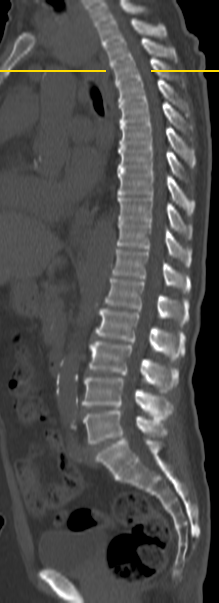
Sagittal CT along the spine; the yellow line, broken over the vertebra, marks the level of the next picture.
The line crosses the T4 vertebral body.
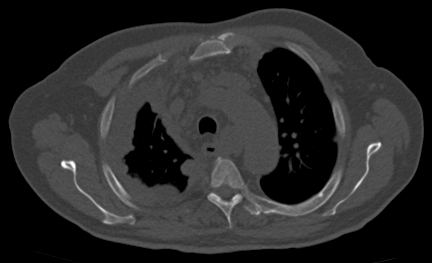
Transverse CT slice, bone window.
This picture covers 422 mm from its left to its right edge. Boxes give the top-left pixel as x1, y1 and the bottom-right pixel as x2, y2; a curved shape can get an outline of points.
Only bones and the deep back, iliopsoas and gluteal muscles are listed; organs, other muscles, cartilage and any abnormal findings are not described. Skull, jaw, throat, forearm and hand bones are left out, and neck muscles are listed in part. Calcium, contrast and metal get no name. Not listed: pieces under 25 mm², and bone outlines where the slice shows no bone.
The T4 vertebra is at x1=210 y1=157 x2=243 y2=187 and outline 209,194 215,194 226,202 232,199 240,199 229,211 229,222 223,209 207,198. The part of T5 is at x1=246 y1=205 x2=259 y2=213 and x1=233 y1=194 x2=240 y2=198. Left rib 3 at x1=287 y1=43 x2=319 y2=74. The left rib 4 is at x1=332 y1=100 x2=343 y2=136. The left rib 5 is at outline 340,169 339,182 331,195 319,207 302,215 263,212 242,189 244,184 253,195 281,205 299,205 319,194. Right rib 2: x1=129 y1=55 x2=165 y2=85. Right rib 3: x1=101 y1=99 x2=114 y2=138. Right rib 4 at outline 104,165 108,166 118,184 122,186 129,199 138,208 126,204 116,195 107,181. Sternum at x1=190 y1=33 x2=230 y2=60. Left scapula at outline 374,142 379,142 381,145 370,156 368,171 363,180 337,206 334,213 324,214 347,196 361,178 366,169 367,147. The right scapula is at outline 62,160 72,160 75,163 77,184 100,206 120,216 131,214 134,221 104,222 101,211 76,187 73,174 62,167. The left paraspinal muscles are at x1=233 y1=206 x2=265 y2=228. Right paraspinal muscles: x1=186 y1=205 x2=223 y2=228.